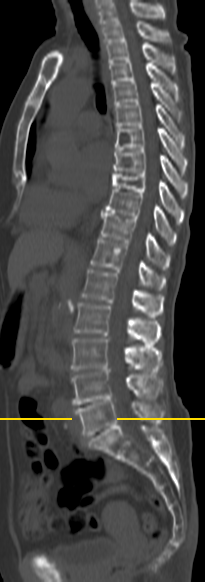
The yellow line on this side view shows where the following axial slice lies.
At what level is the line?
The slice is at L5.
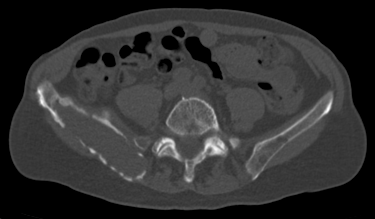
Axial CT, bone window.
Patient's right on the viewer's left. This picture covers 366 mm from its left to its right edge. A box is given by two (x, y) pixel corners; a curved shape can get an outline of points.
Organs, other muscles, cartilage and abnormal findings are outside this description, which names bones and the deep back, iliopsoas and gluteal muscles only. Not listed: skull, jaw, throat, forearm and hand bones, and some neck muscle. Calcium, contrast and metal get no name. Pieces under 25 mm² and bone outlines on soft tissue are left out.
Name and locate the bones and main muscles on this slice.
[{"structure": "L5 vertebra", "location": "(166, 97)-(219, 134) and outline (208, 143) (219, 148) (222, 154) (212, 154) (197, 162) (193, 168) (193, 179) (186, 181) (184, 160) (194, 159) and (158, 145)-(182, 161)"}, {"structure": "left ilium", "location": "outline (328, 91) (333, 91) (330, 110) (307, 130) (286, 142) (252, 179) (244, 165) (254, 146) (288, 128)"}, {"structure": "right ilium", "location": "outline (43, 80) (50, 80) (61, 97) (71, 98) (75, 105) (89, 114) (99, 115) (104, 111) (108, 114) (111, 122) (127, 138) (131, 150) (142, 155) (140, 161) (145, 173) (140, 181) (124, 179) (81, 144) (73, 130) (61, 127) (55, 121) (35, 94) (38, 83)"}, {"structure": "sacrum", "location": "(134, 137)-(150, 148) and (154, 137)-(170, 147) and (229, 138)-(239, 148)"}, {"structure": "left deep back muscles", "location": "(198, 162)-(243, 193)"}, {"structure": "right deep back muscles", "location": "(148, 159)-(182, 191)"}, {"structure": "left gluteus medius", "location": "outline (318, 123) (324, 125) (322, 133) (307, 150) (290, 161) (271, 164) (278, 152)"}, {"structure": "right gluteus medius", "location": "outline (46, 115) (61, 128) (73, 132) (77, 142) (76, 148) (61, 141) (44, 121)"}, {"structure": "left psoas", "location": "(226, 88)-(262, 125)"}, {"structure": "left iliacus", "location": "(263, 117)-(294, 134)"}, {"structure": "right psoas", "location": "(117, 85)-(160, 124)"}]